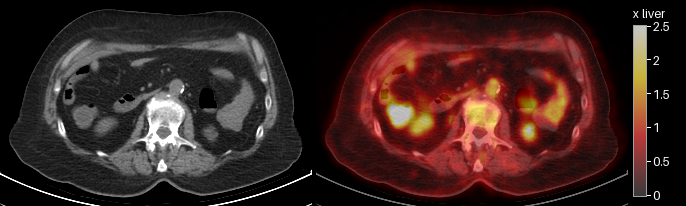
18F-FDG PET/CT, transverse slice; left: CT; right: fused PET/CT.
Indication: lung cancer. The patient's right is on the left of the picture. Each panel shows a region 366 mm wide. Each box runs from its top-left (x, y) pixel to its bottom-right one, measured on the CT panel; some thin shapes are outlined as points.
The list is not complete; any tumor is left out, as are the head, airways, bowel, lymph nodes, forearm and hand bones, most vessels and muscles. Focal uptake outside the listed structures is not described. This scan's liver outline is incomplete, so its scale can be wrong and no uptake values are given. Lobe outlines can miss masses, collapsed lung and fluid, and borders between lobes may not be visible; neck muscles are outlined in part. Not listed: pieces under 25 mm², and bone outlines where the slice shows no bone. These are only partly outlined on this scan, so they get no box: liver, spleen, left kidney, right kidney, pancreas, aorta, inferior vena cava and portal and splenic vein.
Abdomen.
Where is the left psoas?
At (183, 114) to (192, 137).
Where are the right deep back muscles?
At (114, 148) to (156, 173).
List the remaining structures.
Vertebrae (parts of two levels): (136, 101) to (194, 148) and (158, 160) to (166, 171)
Right ribs: (58, 119) to (64, 136) and (97, 151) to (105, 156)
Left ribs: (265, 95) to (270, 108) and (256, 126) to (262, 137)
Left deep back muscles: (168, 147) to (210, 174)
Right psoas: (135, 116) to (142, 136)